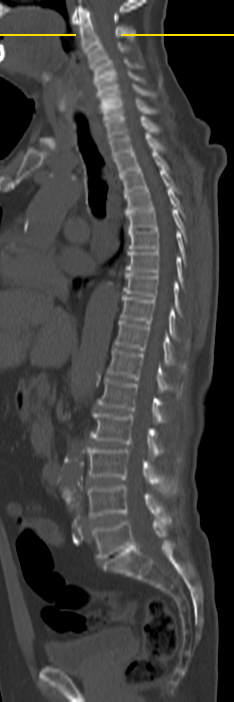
Sagittal CT along the spine; the yellow line, broken over the vertebra, marks the level of the next picture.
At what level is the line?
Level: C2.
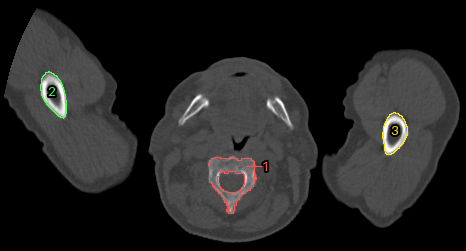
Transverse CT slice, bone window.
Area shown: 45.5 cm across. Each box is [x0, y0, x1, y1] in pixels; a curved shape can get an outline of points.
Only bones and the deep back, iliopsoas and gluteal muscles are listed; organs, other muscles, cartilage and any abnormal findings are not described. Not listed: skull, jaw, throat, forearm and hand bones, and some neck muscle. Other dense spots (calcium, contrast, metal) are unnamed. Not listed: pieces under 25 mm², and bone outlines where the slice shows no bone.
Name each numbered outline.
1: C2
2: right humerus
3: left humerus